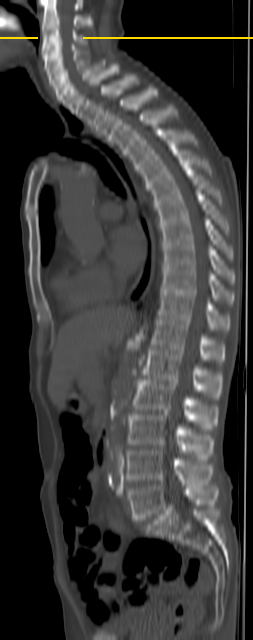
The yellow line on this side view shows where the following axial slice lies.
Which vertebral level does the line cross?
The line crosses the C3 vertebral body.
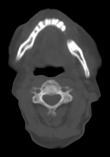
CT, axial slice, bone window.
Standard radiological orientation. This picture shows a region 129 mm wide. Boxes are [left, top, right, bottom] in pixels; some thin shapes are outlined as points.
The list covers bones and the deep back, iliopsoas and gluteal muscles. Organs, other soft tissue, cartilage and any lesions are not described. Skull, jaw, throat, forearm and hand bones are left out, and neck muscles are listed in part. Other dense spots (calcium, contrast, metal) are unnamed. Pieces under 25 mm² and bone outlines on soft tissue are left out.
Labeled structures:
C3: [31, 80, 72, 115]